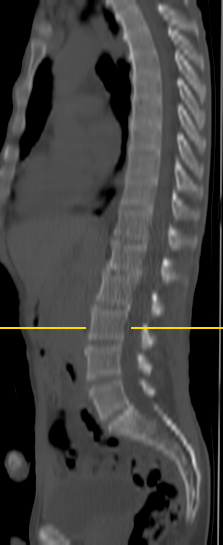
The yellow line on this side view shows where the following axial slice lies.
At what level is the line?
Level: L3.
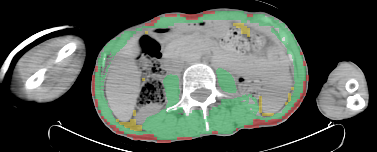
Transverse CT slice, soft-tissue window, with three tissues tinted.
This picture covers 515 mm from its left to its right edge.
Body composition at L3:
Red: subcutaneous fat, 21 cm²
Yellow: visceral fat, 8 cm²
Green: skeletal muscle, 130 cm²